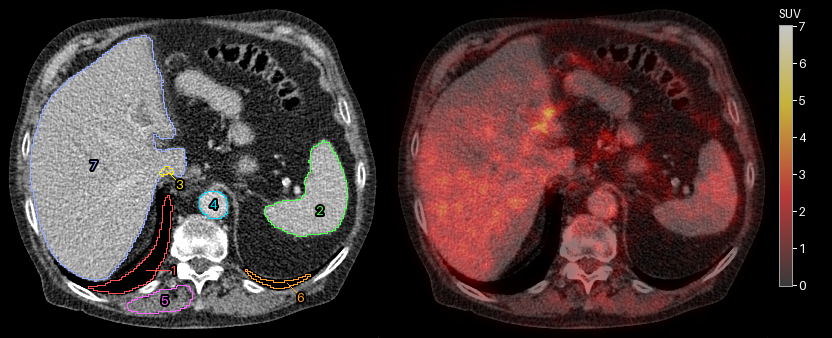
PET/CT with FDG, transverse slice; left: CT; right: fused PET/CT.
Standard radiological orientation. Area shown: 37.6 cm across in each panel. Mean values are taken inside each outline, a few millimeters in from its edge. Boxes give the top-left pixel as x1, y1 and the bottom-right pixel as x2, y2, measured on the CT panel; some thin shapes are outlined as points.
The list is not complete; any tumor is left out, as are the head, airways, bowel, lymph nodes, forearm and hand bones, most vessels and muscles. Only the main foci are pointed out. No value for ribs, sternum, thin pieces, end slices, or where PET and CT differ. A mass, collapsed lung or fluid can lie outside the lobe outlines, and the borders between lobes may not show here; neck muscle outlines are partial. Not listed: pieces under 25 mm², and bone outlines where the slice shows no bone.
Lower chest and upper abdomen.
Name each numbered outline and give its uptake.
1: lower lobe of the right lung, mean SUV 0.1
2: spleen, mean SUV 1.3
3: IVC
4: aorta, mean SUV 1.8
5: right paraspinal muscles, mean SUV 0.8
6: lower lobe of the left lung
7: liver, mean SUV 1.7
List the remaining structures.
Stomach with its contents: outline 185,71 200,72 211,82 235,89 241,95 243,107 238,116 255,132 252,144 233,144 228,139 229,118 211,110 204,99 177,90 176,78 and x1=236 y1=155 x2=258 y2=176; mean SUV 0.8
Left paraspinal muscles: x1=205 y1=285 x2=273 y2=313; mean SUV 1.1
Vertebra: x1=168 y1=226 x2=226 y2=291; mean SUV 1.1
Right ribs: x1=22 y1=134 x2=29 y2=158 and x1=27 y1=200 x2=38 y2=233 and x1=141 y1=280 x2=158 y2=292 and x1=68 y1=282 x2=107 y2=301
Left ribs: x1=339 y1=102 x2=349 y2=122 and x1=358 y1=163 x2=364 y2=187 and x1=313 y1=249 x2=346 y2=282 and x1=244 y1=280 x2=263 y2=291